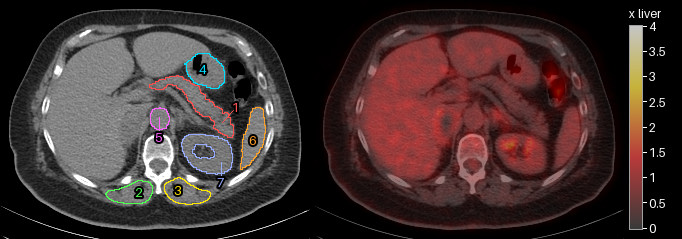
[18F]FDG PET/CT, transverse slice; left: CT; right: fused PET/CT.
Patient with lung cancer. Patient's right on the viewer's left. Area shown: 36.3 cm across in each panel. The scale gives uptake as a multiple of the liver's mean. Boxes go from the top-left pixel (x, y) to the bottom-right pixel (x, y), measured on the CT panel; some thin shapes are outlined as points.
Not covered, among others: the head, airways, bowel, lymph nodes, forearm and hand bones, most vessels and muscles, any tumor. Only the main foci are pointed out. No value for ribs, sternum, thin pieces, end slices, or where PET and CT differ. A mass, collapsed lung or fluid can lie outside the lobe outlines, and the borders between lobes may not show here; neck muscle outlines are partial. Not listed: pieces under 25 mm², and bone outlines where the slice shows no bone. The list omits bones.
The slice passes through the abdomen.
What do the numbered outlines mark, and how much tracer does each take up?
1: pancreas, mean uptake 0.6 times the liver's
2: right deep back muscles, mean uptake 0.3 times the liver's
3: left deep back muscles, mean uptake 0.3 times the liver's
4: stomach, mean uptake 0.8 times the liver's
5: aorta, mean uptake 0.8 times the liver's
6: spleen, mean uptake 0.8 times the liver's
7: left kidney, mean uptake 1.0 times the liver's
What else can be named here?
Left adrenal gland: (177, 109) to (194, 124)
Liver: (49, 38) to (137, 179) and (133, 31) to (209, 76); mean uptake on this slice 1.0 times the whole liver's mean
Inferior vena cava: (127, 104) to (146, 119)
Portal and splenic vein: (114, 88) to (149, 101) and outline (167, 86) (175, 90) (189, 104) (191, 111) (203, 123) (197, 123) (190, 113) (184, 110) (177, 99) (165, 91) (164, 89)